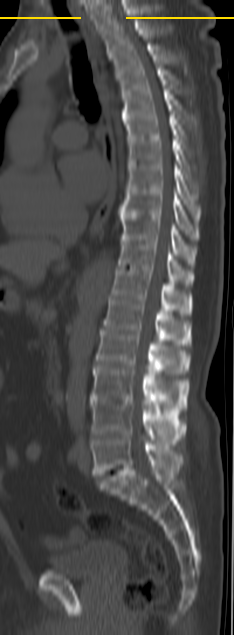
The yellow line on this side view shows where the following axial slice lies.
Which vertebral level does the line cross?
The line crosses the T1 vertebral body.
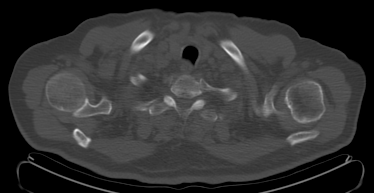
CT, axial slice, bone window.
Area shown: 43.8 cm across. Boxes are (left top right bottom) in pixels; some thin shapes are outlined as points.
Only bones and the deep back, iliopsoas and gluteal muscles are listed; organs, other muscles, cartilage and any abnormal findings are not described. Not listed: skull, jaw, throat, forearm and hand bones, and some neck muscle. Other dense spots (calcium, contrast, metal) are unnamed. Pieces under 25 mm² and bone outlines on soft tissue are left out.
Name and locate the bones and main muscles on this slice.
T1 vertebra: (170 76 201 97) and (185 103 203 114). Part of T2 at (149 96 175 114) and (201 110 216 121) and (193 100 202 105). The left 1st rib is at (220 88 237 101) and (204 83 211 89). The right 1st rib is at (129 73 145 85). Right 2nd rib: (136 100 155 110). Left clavicle: (222 41 247 71) and (254 106 266 118). The right clavicle is at (130 31 152 53). Left humerus at (285 80 325 122). The right humerus is at (46 72 86 113). Left scapula at (261 90 290 119) and (288 129 317 143). Right scapula at (71 97 111 117) and (72 128 89 146). Left deep back muscles at (186 113 210 139). The right deep back muscles are at (152 111 176 135).